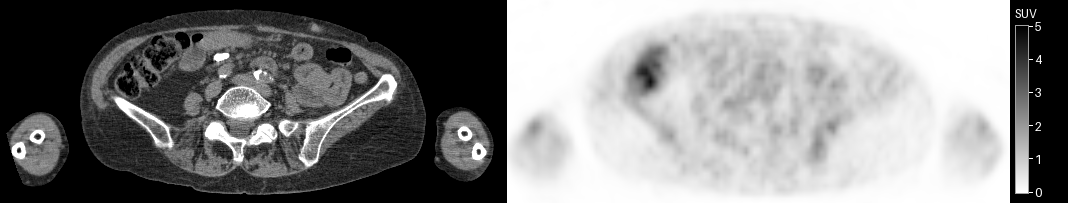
PET/CT with FDG, axial view; left: CT; right: PET, darker meaning more uptake.
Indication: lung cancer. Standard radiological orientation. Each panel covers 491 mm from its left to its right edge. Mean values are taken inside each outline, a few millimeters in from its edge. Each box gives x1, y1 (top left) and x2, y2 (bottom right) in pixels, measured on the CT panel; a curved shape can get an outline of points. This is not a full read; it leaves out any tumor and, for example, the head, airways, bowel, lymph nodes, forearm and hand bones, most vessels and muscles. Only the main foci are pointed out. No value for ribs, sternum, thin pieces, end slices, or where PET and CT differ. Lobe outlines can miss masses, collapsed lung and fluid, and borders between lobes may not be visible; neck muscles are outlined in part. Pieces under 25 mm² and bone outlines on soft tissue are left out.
The slice passes through the pelvis.
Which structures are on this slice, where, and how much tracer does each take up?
Left iliac artery: x1=254 y1=69 x2=274 y2=83. Right iliac artery at x1=218 y1=64 x2=231 y2=77. Left iliac vein, x1=234 y1=74 x2=271 y2=96, SUVmean about 1.5. Right common iliac vein at x1=204 y1=80 x2=220 y2=97. The left deep back muscles are at x1=248 y1=147 x2=297 y2=177, SUVmean about 0.9. The right deep back muscles are at x1=171 y1=135 x2=231 y2=174, SUVmean about 0.8. The left gluteus medius is at outline 372,101 382,103 373,117 330,148 324,148 324,140 335,124, SUVmean about 0.6. Left psoas: x1=284 y1=92 x2=298 y2=110. The right psoas is at x1=183 y1=92 x2=202 y2=113, SUVmean about 1.3. The left ilium is at outline 385,74 390,74 396,81 390,99 372,100 337,120 323,137 316,162 306,167 298,157 309,123 344,109 370,91, SUVmean about 1.5. Right ilium outline 115,95 166,124 173,141 170,148 158,146 145,126 121,110 112,97: SUVmean about 1.4. Sacrum at x1=278 y1=120 x2=297 y2=136 and x1=261 y1=124 x2=274 y2=134. Vertebra x1=217 y1=86 x2=270 y2=117 and outline 218,127 222,127 229,137 245,141 242,147 242,160 234,159 234,152 227,143 219,139 209,139 209,134 and x1=249 y1=131 x2=270 y2=143: SUVmean about 1.5.
Further areas of uptake in the abdomen or pelvis: x1=133 y1=68 x2=145 y2=86; peak SUV 4.8 in this picture.